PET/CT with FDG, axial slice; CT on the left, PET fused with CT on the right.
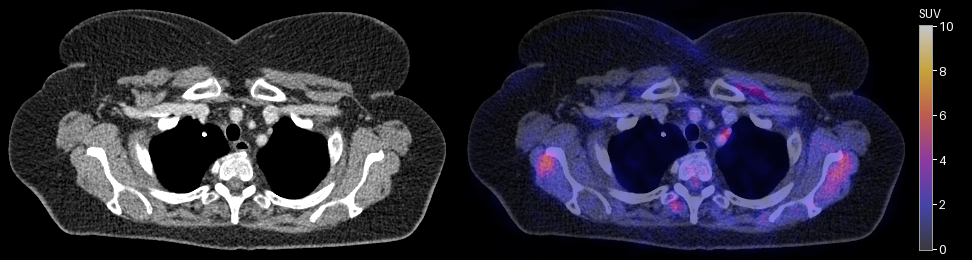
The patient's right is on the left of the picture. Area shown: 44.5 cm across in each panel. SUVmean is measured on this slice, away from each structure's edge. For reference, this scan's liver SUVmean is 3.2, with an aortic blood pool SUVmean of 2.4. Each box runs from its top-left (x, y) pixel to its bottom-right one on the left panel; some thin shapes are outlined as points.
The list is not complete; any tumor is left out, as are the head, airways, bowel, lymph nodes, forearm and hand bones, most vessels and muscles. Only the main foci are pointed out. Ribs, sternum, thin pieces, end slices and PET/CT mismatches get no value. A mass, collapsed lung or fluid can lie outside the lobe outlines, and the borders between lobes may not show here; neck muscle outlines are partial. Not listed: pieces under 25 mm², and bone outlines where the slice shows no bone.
The slice passes through the thoracic inlet.
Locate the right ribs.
At (158, 118) to (177, 129) and (138, 149) to (152, 174) and (212, 163) to (217, 172) and (152, 186) to (208, 203).
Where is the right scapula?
Outline (91, 147) (104, 151) (112, 176) (120, 184) (139, 192) (147, 201) (148, 211) (137, 194) (122, 190) (118, 196) (119, 212) (109, 208) (113, 187) (101, 162) (87, 153).
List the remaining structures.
Right deep back muscles: (198, 199) to (229, 222); SUVmean about 2.4
Right clavicle: (182, 79) to (219, 98); SUVmean about 1.1
Right upper lobe: (150, 118) to (228, 191); SUVmean about 0.7, well below the liver
Left deep back muscles: (241, 201) to (269, 223); SUVmean about 1.7
Left ribs: (292, 116) to (312, 128) and (329, 133) to (341, 165) and outline (330, 184) (331, 189) (325, 197) (304, 208) (279, 205) (271, 202) (265, 194) (268, 191) (285, 199) (301, 199) (320, 192)
Left upper lobe: (258, 118) to (328, 197); SUVmean about 0.7, well below the liver
Left clavicle: (252, 80) to (285, 100); SUVmean about 0.9
Left scapula: outline (373, 152) (381, 152) (383, 156) (369, 166) (354, 196) (355, 204) (361, 209) (359, 213) (351, 216) (345, 205) (335, 203) (314, 220) (313, 214) (320, 206) (336, 198) (344, 198) (359, 183) (366, 158)
Vertebrae (parts of two levels): (219, 158) to (252, 180) and (216, 184) to (228, 191) and (244, 186) to (254, 191) and outline (216, 187) (232, 196) (241, 196) (242, 192) (254, 190) (238, 206) (237, 222) (232, 222) (232, 209) (229, 201) and (202, 192) to (217, 202) and (255, 195) to (269, 206); SUVmean about 2.6
A focus of increased uptake lies at the level of the lower neck or upper chest, 15 cm right of the midline, next to the right scapula, at (79, 154) to (93, 171); peak SUV 5.9 in this picture. A focus of increased uptake lies at the level of the lower neck or upper chest, 14 cm left of the midline, next to the left scapula, at (372, 155) to (388, 178); peak SUV 5.0 in this picture.